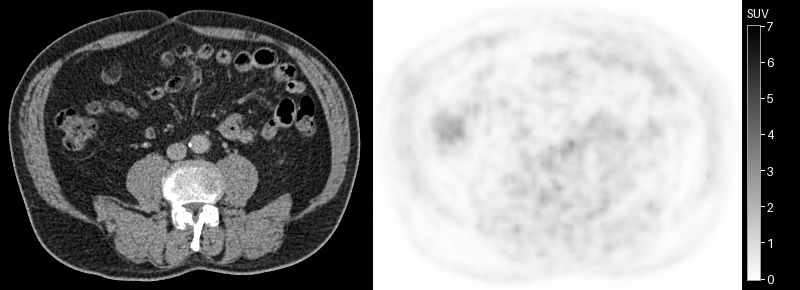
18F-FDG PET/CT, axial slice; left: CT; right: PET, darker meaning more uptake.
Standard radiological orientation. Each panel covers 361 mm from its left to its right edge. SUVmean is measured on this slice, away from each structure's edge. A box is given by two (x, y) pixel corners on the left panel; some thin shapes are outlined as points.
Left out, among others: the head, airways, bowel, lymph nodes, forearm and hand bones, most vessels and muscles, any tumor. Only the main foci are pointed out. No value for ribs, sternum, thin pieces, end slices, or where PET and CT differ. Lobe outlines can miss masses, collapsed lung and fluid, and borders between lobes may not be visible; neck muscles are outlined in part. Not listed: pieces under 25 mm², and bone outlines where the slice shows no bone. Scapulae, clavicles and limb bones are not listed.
Abdominal level.
Aorta (190, 134)-(209, 152): SUVmean about 2.0. The inferior vena cava is at (167, 143)-(186, 159), SUVmean about 1.3. Left deep back muscles, (204, 217)-(277, 258), SUVmean about 0.8. Right deep back muscles, (118, 224)-(189, 264), SUVmean about 0.7. Left psoas (221, 156)-(255, 204): SUVmean about 0.9. Right psoas, (128, 156)-(166, 209), SUVmean about 1.0. The vertebrae (parts of two levels) are at (164, 168)-(217, 227) and (204, 205)-(218, 226) and (191, 211)-(209, 249) and (182, 213)-(190, 223).